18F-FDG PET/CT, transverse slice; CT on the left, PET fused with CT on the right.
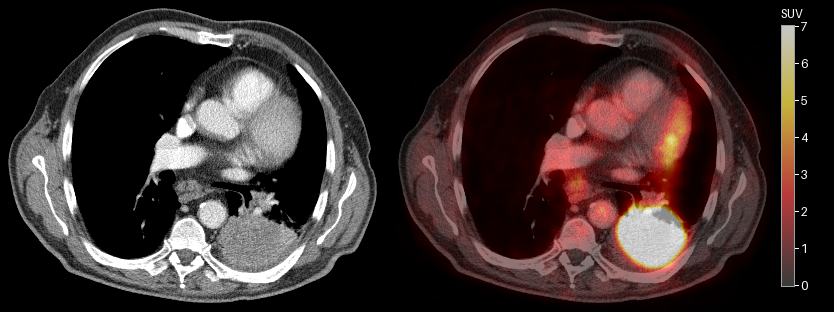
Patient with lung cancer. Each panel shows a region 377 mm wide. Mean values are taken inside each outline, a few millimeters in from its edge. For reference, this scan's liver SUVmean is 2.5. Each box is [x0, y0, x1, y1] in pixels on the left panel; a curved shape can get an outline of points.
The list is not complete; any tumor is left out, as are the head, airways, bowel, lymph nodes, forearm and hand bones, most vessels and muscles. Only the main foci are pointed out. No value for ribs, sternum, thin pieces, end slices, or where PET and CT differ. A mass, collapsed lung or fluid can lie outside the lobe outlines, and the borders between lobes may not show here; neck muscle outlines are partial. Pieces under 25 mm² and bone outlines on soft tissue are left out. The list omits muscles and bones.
Thoracic level.
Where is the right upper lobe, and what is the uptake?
At [72, 35, 228, 205]; SUVmean 0.3, well below the liver.
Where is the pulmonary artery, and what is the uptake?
At [157, 146, 202, 168]; SUVmean 2.0, below the liver.
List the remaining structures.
Right lower lobe: [80, 169, 179, 258]; SUVmean 0.4, well below the liver
Right ventricle: [217, 66, 279, 113]; SUVmean 1.1, below the liver
Left atrium: [214, 146, 250, 164]
Right atrium: [182, 88, 199, 111]
Myocardium: [243, 91, 302, 165]; SUVmean 1.9, below the liver
Left ventricle: [268, 116, 287, 142]
Left upper lobe: outline 289,66 295,68 318,99 325,126 325,162 318,198 311,206 307,224 298,238 289,216 294,212 294,202 279,199 273,188 269,190 259,181 254,181 259,174 263,177 274,174 277,178 302,139 303,108; SUVmean 0.6, well below the liver
Aorta: [197, 99, 238, 138] and [199, 200, 225, 228]; SUVmean 1.9, below the liver
Left lower lobe: outline 220,237 225,237 226,243 241,263 254,268 239,267 226,261 220,250 and [228, 194, 241, 215] and [278, 199, 295, 215]
An area of increased uptake lies in the chest, left of the midline, next to the left lower lobe and a left rib, covering [226, 203, 297, 269]; peak above SUV 7, the top of the scale.